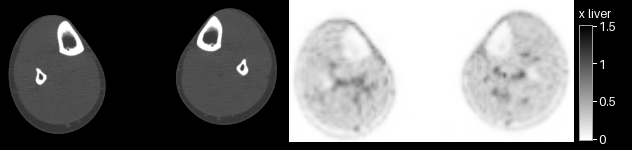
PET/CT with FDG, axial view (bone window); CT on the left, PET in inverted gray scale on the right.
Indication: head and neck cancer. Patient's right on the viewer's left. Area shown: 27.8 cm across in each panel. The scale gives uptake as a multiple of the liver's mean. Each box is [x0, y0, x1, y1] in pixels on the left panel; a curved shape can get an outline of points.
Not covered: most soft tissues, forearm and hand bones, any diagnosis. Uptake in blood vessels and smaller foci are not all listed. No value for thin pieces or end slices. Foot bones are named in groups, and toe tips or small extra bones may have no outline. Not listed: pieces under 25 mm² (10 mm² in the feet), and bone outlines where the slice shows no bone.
The slice passes through the lower legs.
Left fibula: [236, 58, 248, 76]. The right fibula is at [35, 68, 46, 85]. The left tibia is at [196, 15, 222, 52], about 0.1 x liver. Right tibia, [56, 20, 83, 57], about 0.1 x liver.